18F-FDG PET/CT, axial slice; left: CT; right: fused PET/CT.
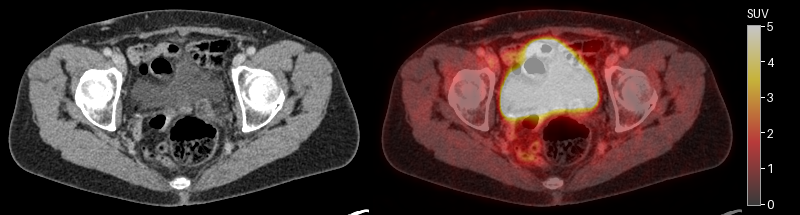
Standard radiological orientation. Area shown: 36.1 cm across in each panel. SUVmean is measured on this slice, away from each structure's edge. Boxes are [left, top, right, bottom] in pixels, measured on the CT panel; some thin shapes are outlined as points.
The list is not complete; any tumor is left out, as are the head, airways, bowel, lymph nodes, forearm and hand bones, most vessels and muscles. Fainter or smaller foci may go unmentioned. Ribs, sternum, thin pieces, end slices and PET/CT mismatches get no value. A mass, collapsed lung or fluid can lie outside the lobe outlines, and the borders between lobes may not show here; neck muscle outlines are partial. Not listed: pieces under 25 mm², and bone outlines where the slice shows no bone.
Pelvic level.
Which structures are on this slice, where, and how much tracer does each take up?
Bladder [133, 62, 222, 105]: peak above the display maximum of SUV 5. Left external iliac or femoral artery: [247, 46, 255, 54]. Right external iliac or femoral artery at [104, 47, 110, 56]. The left external iliac or femoral vein is at [233, 52, 246, 65]. The right external iliac or femoral vein is at [111, 53, 124, 68]. The left gluteus maximus is at outline 316,120 309,136 281,156 229,182 215,186 200,183 211,166 251,141 290,124, mean SUV 0.7. The right gluteus maximus is at [43, 129, 159, 188], mean SUV 0.7. Left gluteus medius [288, 77, 327, 123]: mean SUV 0.8. Right gluteus medius, [30, 80, 69, 129], mean SUV 0.9. The left gluteus minimus is at outline 299,67 303,67 306,72 306,82 292,109 286,116 279,116 293,88 294,72, mean SUV 0.9. Right gluteus minimus, outline 57,75 61,75 64,88 86,119 82,120 70,114 57,96 54,88, mean SUV 0.8. Left iliopsoas muscle, [248, 44, 292, 68], mean SUV 0.8. Right iliopsoas muscle, [65, 47, 109, 68], mean SUV 0.9. Left iliac bone and acetabulum, [231, 66, 284, 131], mean SUV 0.9. Right iliac bone and acetabulum [76, 67, 121, 129]: mean SUV 0.8. Coccyx or lowest sacrum at [170, 178, 189, 188]. The left femur is at [249, 77, 277, 104], mean SUV 0.6.
On PET there is increased uptake at [127, 39, 224, 118], in or next to the bladder (peak above the display maximum of SUV 5).